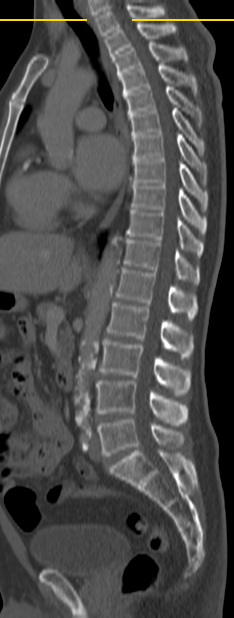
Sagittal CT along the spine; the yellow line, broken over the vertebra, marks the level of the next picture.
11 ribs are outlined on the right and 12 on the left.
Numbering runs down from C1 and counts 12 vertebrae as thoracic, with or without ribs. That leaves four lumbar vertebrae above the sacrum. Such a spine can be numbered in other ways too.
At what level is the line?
Level: T1.
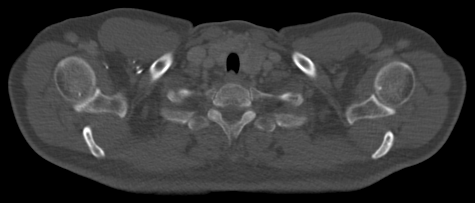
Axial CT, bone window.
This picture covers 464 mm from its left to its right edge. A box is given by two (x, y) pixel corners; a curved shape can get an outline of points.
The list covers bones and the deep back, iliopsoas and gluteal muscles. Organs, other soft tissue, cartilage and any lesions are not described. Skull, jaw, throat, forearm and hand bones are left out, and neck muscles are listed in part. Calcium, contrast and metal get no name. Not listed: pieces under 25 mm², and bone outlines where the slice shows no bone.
The T1 vertebra is at (213, 84)-(250, 107) and outline (210, 109) (221, 114) (222, 119) (230, 125) (238, 121) (245, 112) (255, 112) (255, 116) (242, 126) (230, 144) (222, 126) (208, 116). The part of T2 is at (256, 117)-(275, 131) and (188, 115)-(207, 130). Left 1st rib at (276, 94)-(302, 105) and (253, 90)-(271, 97). Left 2nd rib at (276, 115)-(305, 127). The right 1st rib is at (168, 89)-(193, 102). Right 2nd rib: (162, 111)-(192, 122). The left clavicle is at (293, 52)-(318, 80). Right clavicle: (148, 53)-(171, 83). The left humerus is at (373, 60)-(415, 110). Right humerus: (54, 55)-(98, 105). The left scapula is at (345, 93)-(395, 123) and (372, 131)-(395, 158). Right scapula: (73, 88)-(127, 116) and (82, 126)-(103, 156). The left deep back muscles are at (239, 128)-(270, 156). The right deep back muscles are at (194, 126)-(224, 154).